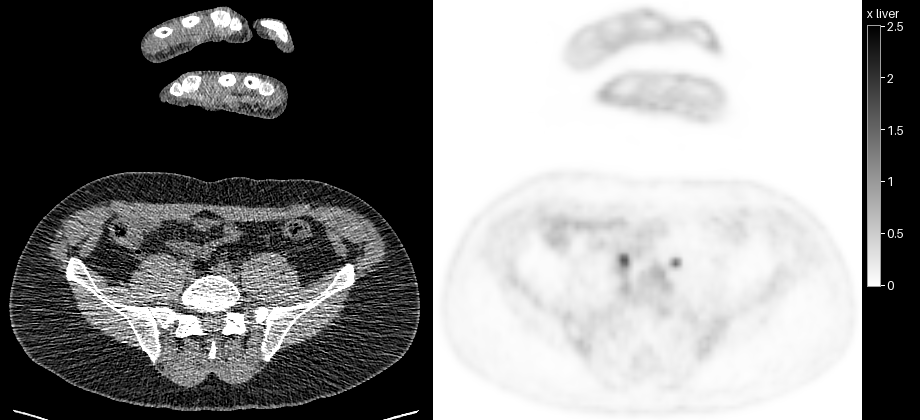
FDG PET/CT, axial view; CT on the left, PET in inverted gray scale on the right.
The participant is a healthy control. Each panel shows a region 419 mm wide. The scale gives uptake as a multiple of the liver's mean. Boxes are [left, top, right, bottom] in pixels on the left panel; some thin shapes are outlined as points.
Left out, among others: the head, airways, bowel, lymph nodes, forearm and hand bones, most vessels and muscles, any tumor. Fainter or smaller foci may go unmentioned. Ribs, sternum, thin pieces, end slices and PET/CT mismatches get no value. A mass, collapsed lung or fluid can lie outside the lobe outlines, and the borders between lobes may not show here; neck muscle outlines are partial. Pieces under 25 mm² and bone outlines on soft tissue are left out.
Pelvis.
[{"structure": "left iliac artery", "location": "[221, 262, 233, 269]"}, {"structure": "right iliac artery", "location": "[180, 256, 191, 268]"}, {"structure": "left iliac vein", "location": "[214, 264, 234, 278]"}, {"structure": "right iliac vein", "location": "[184, 267, 194, 280]"}, {"structure": "left paraspinal muscles", "location": "[220, 338, 259, 380]", "uptake": "about 0.1 x liver"}, {"structure": "right paraspinal muscles", "location": "[163, 338, 207, 383]", "uptake": "about 0.2 x liver"}, {"structure": "left gluteus medius", "location": "[286, 292, 347, 345]", "uptake": "about 0.1 x liver"}, {"structure": "right gluteus medius", "location": "outline 74,287 90,293 120,316 130,327 134,342 127,345 92,325 72,297", "uptake": "about 0.1 x liver"}, {"structure": "left iliopsoas muscle", "location": "[240, 253, 320, 303]", "uptake": "about 0.1 x liver"}, {"structure": "right iliopsoas muscle", "location": "[92, 255, 182, 301]", "uptake": "about 0.1 x liver"}, {"structure": "left iliac bone", "location": "outline 346,264 353,266 353,283 300,315 283,336 279,348 264,360 261,343 271,310 310,301", "uptake": "about 0.3 x liver"}, {"structure": "right iliac bone", "location": "outline 71,258 80,259 104,295 124,306 150,310 156,321 159,343 159,355 154,362 141,348 134,330 119,312 66,277 67,261", "uptake": "about 0.3 x liver"}, {"structure": "sacrum", "location": "[152, 307, 196, 328] and [255, 307, 268, 323] and [231, 313, 243, 325]", "uptake": "about 0.3 x liver"}, {"structure": "vertebra", "location": "[183, 276, 239, 311] and [223, 321, 240, 334] and [186, 322, 203, 335] and [209, 343, 214, 357]", "uptake": "about 0.4 x liver"}]